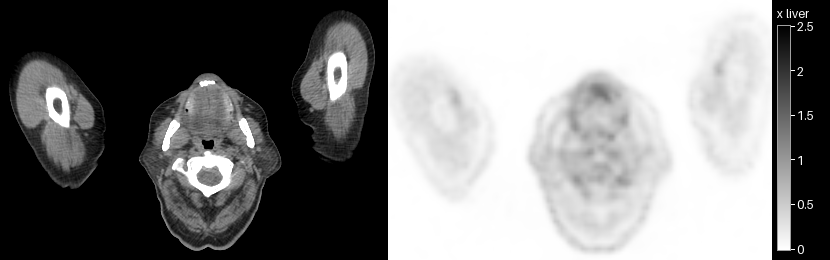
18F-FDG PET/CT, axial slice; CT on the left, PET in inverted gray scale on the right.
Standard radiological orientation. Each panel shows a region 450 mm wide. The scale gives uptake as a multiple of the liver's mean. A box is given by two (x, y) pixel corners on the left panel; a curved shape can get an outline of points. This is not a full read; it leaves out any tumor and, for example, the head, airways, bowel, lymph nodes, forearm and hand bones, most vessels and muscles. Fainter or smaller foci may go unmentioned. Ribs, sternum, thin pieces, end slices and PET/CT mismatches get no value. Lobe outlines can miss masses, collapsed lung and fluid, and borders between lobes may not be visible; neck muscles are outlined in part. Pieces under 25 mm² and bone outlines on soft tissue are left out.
Level of the upper cervical spine.
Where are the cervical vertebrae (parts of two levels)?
At (201, 156)-(218, 167) and (186, 157)-(232, 195) and (172, 159)-(184, 173).
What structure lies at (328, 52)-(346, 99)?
Left humerus, mean uptake 0.3 times the liver's.
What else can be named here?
Right humerus: (47, 87)-(68, 126); mean uptake 0.2 times the liver's